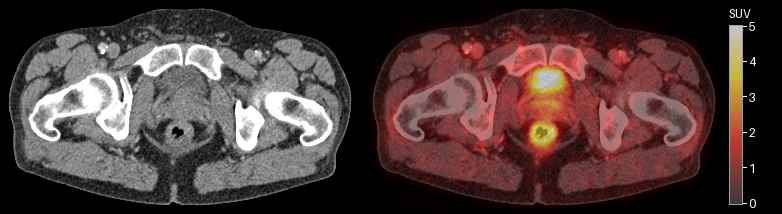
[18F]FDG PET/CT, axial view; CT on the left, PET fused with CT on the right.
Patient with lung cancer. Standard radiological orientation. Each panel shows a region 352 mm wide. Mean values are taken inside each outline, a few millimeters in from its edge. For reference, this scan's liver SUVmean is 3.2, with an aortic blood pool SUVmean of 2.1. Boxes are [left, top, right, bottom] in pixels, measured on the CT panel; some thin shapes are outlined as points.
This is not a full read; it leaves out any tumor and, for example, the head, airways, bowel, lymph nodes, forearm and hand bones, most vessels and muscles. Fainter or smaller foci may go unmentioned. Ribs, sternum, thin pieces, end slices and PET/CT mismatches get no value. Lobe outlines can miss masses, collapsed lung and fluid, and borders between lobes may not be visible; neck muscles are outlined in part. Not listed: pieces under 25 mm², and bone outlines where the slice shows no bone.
Pelvic level.
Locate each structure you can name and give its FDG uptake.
Urinary bladder [163, 68, 203, 90]: peak above SUV 5, the top of the scale. Right femoral artery: [98, 42, 106, 52]. Left femoral vein: [244, 50, 254, 60]. Right femoral vein at [107, 44, 119, 57]. Left gluteus maximus [198, 147, 316, 192]: SUVmean 0.8. The right gluteus maximus is at [30, 142, 154, 189], SUVmean 0.8. Left iliopsoas, [266, 58, 297, 89], SUVmean 1.0. The right iliopsoas is at [67, 45, 97, 74], SUVmean 1.0. Left ischium [235, 101, 263, 149]: SUVmean 1.0. Left pubic bone [186, 45, 220, 78]: SUVmean 1.5. Right acetabulum and ischium [96, 75, 131, 140]: SUVmean 1.0. Right pubic bone [137, 44, 182, 75]: SUVmean 1.5. Left femur [263, 91, 332, 146] and [255, 98, 259, 107]: SUVmean 0.5. The right femur is at [29, 72, 117, 140], SUVmean 0.6.